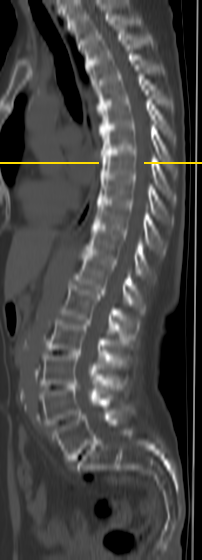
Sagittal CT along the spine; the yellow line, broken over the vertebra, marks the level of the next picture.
The line crosses the T8 vertebral body.
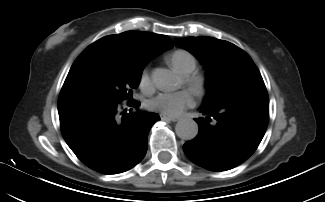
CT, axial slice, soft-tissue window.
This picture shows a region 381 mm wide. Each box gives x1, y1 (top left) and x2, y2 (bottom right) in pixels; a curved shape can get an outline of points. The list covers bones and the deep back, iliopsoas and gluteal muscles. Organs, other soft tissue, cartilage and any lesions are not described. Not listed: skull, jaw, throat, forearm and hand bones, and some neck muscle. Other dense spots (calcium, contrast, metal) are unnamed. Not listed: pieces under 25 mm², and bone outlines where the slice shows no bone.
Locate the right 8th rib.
At x1=102 y1=165 x2=140 y2=179.
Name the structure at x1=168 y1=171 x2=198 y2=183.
Left deep back muscles.
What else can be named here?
Right 7th rib: x1=61 y1=142 x2=78 y2=165
Right 5th rib: x1=56 y1=67 x2=68 y2=92
T8 vertebra: x1=139 y1=123 x2=190 y2=175
Right 6th rib: x1=51 y1=110 x2=59 y2=129
Right 4th rib: x1=92 y1=27 x2=117 y2=41
Left 4th rib: x1=219 y1=34 x2=242 y2=48
Left 6th rib: x1=269 y1=100 x2=275 y2=120
Right deep back muscles: x1=136 y1=172 x2=160 y2=184
Right scapula: x1=39 y1=136 x2=56 y2=154
Left 7th rib: x1=257 y1=131 x2=270 y2=153
Left 5th rib: x1=260 y1=69 x2=270 y2=89
Part of T7: x1=161 y1=172 x2=166 y2=182
Left 8th rib: x1=210 y1=166 x2=244 y2=177
Sternum: x1=152 y1=22 x2=184 y2=35